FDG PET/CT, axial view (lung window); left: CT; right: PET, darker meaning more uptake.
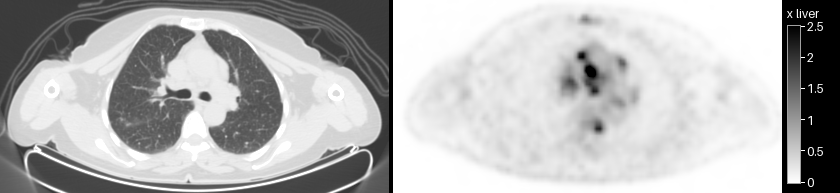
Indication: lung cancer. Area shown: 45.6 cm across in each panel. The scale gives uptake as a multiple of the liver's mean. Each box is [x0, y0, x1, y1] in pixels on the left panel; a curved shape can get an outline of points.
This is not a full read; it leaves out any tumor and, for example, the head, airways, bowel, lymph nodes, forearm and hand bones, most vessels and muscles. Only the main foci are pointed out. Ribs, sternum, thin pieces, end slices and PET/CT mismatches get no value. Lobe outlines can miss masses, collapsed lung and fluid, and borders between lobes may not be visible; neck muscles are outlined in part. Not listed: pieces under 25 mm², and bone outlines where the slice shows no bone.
The slice passes through the chest.
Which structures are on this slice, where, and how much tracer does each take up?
Lower lobe of the left lung [210, 114, 279, 153]: about 0.3 x liver. The lower lobe of the right lung is at [116, 100, 193, 153], about 0.3 x liver. Upper lobe of the left lung [202, 30, 282, 125]: about 0.2 x liver. Upper lobe of the right lung, [109, 25, 195, 131], about 0.2 x liver. Aorta, [188, 49, 215, 76] and [203, 103, 225, 125], about 0.7 x liver. The pulmonary artery is at [212, 78, 230, 104]. Left paraspinal muscles [198, 151, 221, 166]: about 0.3 x liver. Right paraspinal muscles, [166, 150, 190, 165], about 0.4 x liver. The left humerus is at [329, 84, 343, 100]. The right humerus is at [44, 80, 58, 97]. Left scapula: [253, 140, 290, 168]. Right scapula at [95, 138, 134, 165]. Sternum: [181, 18, 204, 29]. Vertebrae (parts of two levels), [183, 113, 205, 137] and [182, 144, 208, 154] and [192, 155, 195, 159], about 0.9 x liver. The right ribs are at [106, 82, 111, 99] and [102, 111, 108, 127] and [111, 135, 119, 145] and [129, 150, 147, 159]. Left ribs: [234, 31, 256, 52] and [274, 75, 283, 92] and [284, 102, 287, 115] and [276, 125, 284, 138] and [246, 147, 267, 160].
A focus of increased uptake lies in the chest, near the midline, next to the aorta, at [191, 65, 206, 94]; peak above the display maximum of 2.5 x liver. Focal uptake in the chest, right of the midline, at [172, 77, 183, 88]: up to 1.8 x liver.